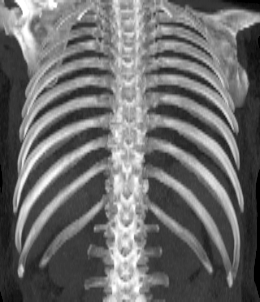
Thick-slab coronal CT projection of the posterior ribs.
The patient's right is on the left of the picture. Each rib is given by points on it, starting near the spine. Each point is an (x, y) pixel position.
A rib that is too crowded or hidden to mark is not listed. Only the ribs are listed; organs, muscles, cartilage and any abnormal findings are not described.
Right 2nd rib: (97, 9)
Right 3rd rib: (98, 18) (77, 22)
Right 4th rib: (99, 31) (78, 33)
Right 5th rib: (99, 46) (78, 48)
Right 6th rib: (98, 62) (77, 64)
Right 7th rib: (98, 80) (77, 82) (57, 92)
Right 8th rib: (99, 100) (78, 103) (57, 113)
Right 9th rib: (99, 121) (78, 127) (56, 140)
Right 10th rib: (98, 143) (77, 155) (55, 170)
Right 11th rib: (97, 168) (76, 184) (55, 203)
Right 12th rib: (97, 208) (76, 226) (55, 244)
Left 1st rib: (153, 1)
Left 2nd rib: (176, 7)
Left 3rd rib: (176, 20) (199, 31)
Left 4th rib: (157, 31) (178, 31) (199, 40)
Left 5th rib: (157, 47) (178, 46) (199, 55)
Left 6th rib: (157, 62) (177, 63) (198, 70)
Left 7th rib: (157, 80) (177, 80) (198, 89)
Left 8th rib: (157, 98) (178, 101) (199, 112)
Left 9th rib: (157, 120) (178, 126) (198, 138)
Left 10th rib: (156, 144) (177, 153) (197, 168)
Left 11th rib: (155, 172) (176, 185) (197, 206)
Left 12th rib: (155, 209) (176, 227) (197, 247)